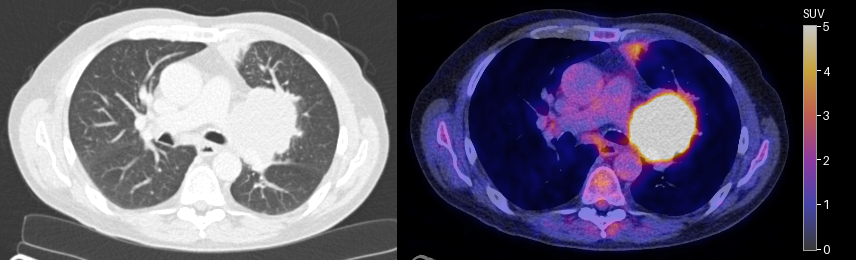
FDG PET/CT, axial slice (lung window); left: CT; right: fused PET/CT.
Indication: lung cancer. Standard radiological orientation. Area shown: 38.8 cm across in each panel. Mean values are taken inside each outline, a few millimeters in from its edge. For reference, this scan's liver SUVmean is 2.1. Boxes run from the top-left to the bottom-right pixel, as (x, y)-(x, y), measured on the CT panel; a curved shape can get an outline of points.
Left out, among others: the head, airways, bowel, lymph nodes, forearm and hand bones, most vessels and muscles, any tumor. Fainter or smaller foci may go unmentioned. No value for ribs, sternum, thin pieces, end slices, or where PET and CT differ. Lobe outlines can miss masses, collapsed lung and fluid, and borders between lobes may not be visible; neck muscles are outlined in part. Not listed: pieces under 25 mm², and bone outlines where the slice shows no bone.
Thoracic level.
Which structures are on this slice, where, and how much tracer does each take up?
| Structure | Location | Uptake |
|---|---|---|
| left lower lobe | (231, 163)-(325, 214) | SUVmean about 0.6, well below the liver |
| right lower lobe | (84, 143)-(196, 208) | SUVmean about 0.6, well below the liver |
| left upper lobe | (237, 41)-(339, 173) | SUVmean about 0.6, well below the liver |
| right upper lobe | (69, 38)-(205, 166) | SUVmean about 0.5, well below the liver |
| aorta | (161, 63)-(202, 103) and (212, 152)-(240, 180) | SUVmean about 1.7, below the liver |
| pulmonary artery | (155, 77)-(237, 137) | SUVmean about 1.8, similar to the liver |
| left deep back muscles | (207, 221)-(257, 240) | SUVmean about 1.4 |
| right deep back muscles | (152, 220)-(196, 239) | SUVmean about 1.4 |
| left scapula | outline (363, 141) (366, 141) (364, 159) (344, 182) (337, 184) (347, 172) | - |
| right scapula | outline (40, 122) (44, 125) (56, 167) (68, 179) (69, 184) (57, 174) (50, 153) (36, 140) | - |
| sternum | (187, 27)-(219, 41) | - |
| vertebrae (parts of two levels) | (181, 167)-(222, 205) and (180, 207)-(193, 213) and (207, 209)-(222, 214) and outline (178, 212) (193, 215) (194, 217) (210, 217) (211, 215) (214, 217) (220, 214) (223, 214) (223, 217) (222, 219) (212, 220) (201, 230) (196, 223) (178, 216) | SUVmean about 2.3 |
| right ribs | (129, 27)-(141, 37) and (66, 55)-(93, 96) and (64, 140)-(74, 163) and (87, 187)-(111, 214) and (158, 210)-(171, 213) | - |
| left ribs | (306, 57)-(330, 83) and (337, 127)-(347, 154) and (303, 184)-(328, 216) | - |
Increased uptake in the chest, left of the midline, next to the left upper lobe and the pulmonary artery covers (223, 92)-(296, 163) (peak over SUV 5, where the scale ends). There is a focus of increased uptake in the chest, left of the midline, next to the left upper lobe (peak SUV 3.9 in this picture), at (228, 44)-(241, 57).